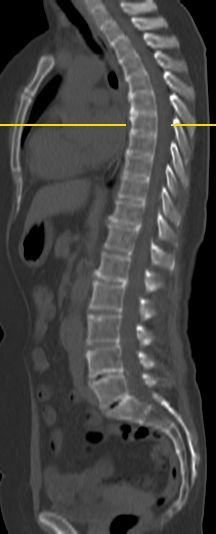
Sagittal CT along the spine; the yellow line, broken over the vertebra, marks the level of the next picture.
The line runs through the body of T7.
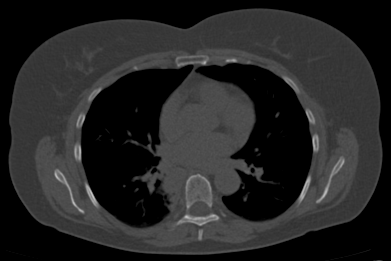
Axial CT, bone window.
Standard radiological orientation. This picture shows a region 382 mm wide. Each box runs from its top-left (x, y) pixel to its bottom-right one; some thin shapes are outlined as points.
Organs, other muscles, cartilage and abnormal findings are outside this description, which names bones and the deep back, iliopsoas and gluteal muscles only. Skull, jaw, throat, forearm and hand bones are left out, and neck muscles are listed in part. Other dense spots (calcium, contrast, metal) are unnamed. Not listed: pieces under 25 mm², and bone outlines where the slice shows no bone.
Labeled structures:
Part of T6: (198, 229) to (202, 239)
T7: (186, 174) to (211, 208) and (169, 214) to (219, 228)
Left rib 4: (283, 77) to (299, 93)
Left rib 5: (306, 109) to (314, 124)
Left rib 6: (312, 134) to (317, 153)
Left rib 7: (297, 176) to (309, 205)
Right rib 4: (89, 88) to (100, 101)
Right rib 5: (76, 114) to (83, 127)
Right rib 6: (75, 143) to (80, 162)
Right rib 7: (86, 183) to (99, 208)
Sternum: (175, 55) to (208, 65)
Left scapula: (317, 157) to (344, 202)
Right scapula: (54, 169) to (83, 212)
Left paraspinal muscles: (206, 223) to (243, 238)
Right paraspinal muscles: (163, 225) to (196, 241)